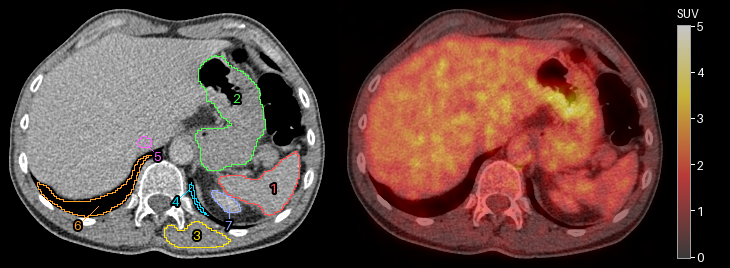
[18F]FDG PET/CT, transverse slice; left: CT; right: fused PET/CT.
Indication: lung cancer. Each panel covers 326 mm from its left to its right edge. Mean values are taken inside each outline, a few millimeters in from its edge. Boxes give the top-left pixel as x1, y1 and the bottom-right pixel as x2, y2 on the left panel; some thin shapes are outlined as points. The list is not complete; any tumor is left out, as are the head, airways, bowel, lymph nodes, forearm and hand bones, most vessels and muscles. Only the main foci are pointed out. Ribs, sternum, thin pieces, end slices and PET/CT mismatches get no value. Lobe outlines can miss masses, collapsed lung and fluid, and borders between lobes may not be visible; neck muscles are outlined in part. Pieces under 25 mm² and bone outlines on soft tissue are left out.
Level of the lung bases and upper abdomen.
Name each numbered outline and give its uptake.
1: spleen, mean SUV 1.8
2: stomach with its contents, mean SUV 2.3; in or next to it: SUV up to 4.3 here
3: left paraspinal muscles, mean SUV 0.7
4: lower lobe of the left lung
5: IVC
6: lower lobe of the right lung, mean SUV 0.7
7: left kidney
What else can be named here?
Liver: x1=27 y1=33 x2=230 y2=198; mean SUV 2.3
Aorta: x1=169 y1=139 x2=193 y2=163; mean SUV 1.8
Right paraspinal muscles: x1=92 y1=216 x2=153 y2=243; mean SUV 0.8
Vertebra: x1=135 y1=161 x2=183 y2=227; mean SUV 1.8
Right ribs: x1=30 y1=75 x2=42 y2=90 and x1=21 y1=115 x2=28 y2=127 and x1=20 y1=153 x2=26 y2=172 and x1=40 y1=195 x2=51 y2=207 and x1=78 y1=218 x2=94 y2=224
Left ribs: x1=298 y1=88 x2=308 y2=106 and x1=308 y1=128 x2=313 y2=143 and x1=304 y1=170 x2=313 y2=187 and x1=277 y1=210 x2=290 y2=221 and x1=231 y1=230 x2=246 y2=235